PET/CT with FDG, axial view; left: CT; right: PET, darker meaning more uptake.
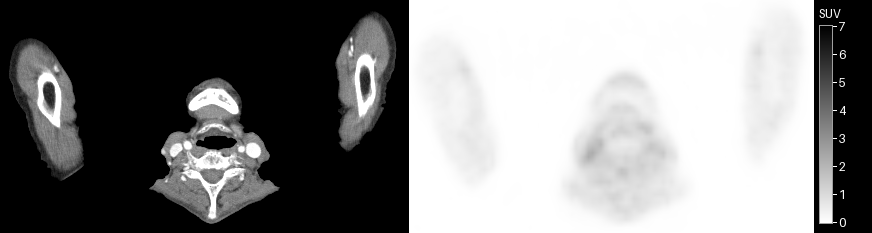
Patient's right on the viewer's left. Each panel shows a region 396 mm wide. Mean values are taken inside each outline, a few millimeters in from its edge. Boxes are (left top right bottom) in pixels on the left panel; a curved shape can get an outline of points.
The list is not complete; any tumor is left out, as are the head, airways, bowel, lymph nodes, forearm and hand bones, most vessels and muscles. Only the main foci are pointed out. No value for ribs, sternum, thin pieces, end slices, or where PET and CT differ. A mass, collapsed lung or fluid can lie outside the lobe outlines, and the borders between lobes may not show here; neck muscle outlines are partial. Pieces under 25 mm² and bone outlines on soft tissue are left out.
Level of the lower cervical spine.
Outlined structures:
- Left deep back muscles (part): (221 195 237 208)
- Right deep back muscles (part): (185 192 204 206)
- Left humerus: (355 53 374 116); SUVmean 0.3
- Right humerus: (38 71 60 126); SUVmean 0.3
- Cervical vertebrae (parts of two levels): (192 151 238 168) and outline 187,167 210,184 218,183 225,172 235,167 243,169 243,179 238,173 224,181 215,195 215,216 210,217 212,201 209,192 198,177 182,173; SUVmean 1.1